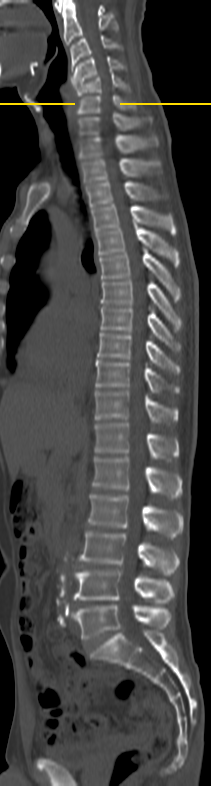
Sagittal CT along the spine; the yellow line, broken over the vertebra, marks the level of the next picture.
The line crosses the C6 vertebral body.
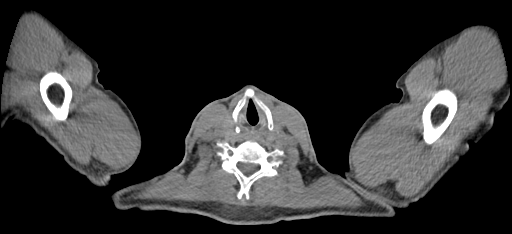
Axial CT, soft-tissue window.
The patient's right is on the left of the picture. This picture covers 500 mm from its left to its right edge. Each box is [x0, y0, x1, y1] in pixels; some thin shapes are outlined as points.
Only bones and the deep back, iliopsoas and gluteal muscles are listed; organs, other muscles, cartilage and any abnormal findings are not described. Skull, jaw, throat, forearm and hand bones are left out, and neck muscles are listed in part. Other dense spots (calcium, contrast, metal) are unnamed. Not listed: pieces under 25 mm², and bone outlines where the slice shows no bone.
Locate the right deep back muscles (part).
At [211, 174, 233, 196].
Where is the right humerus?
At [40, 71, 71, 120].
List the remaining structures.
C6 vertebra: [218, 141, 282, 197]
Left humerus: [422, 89, 456, 144]
Left deep back muscles (part): [254, 180, 276, 200]